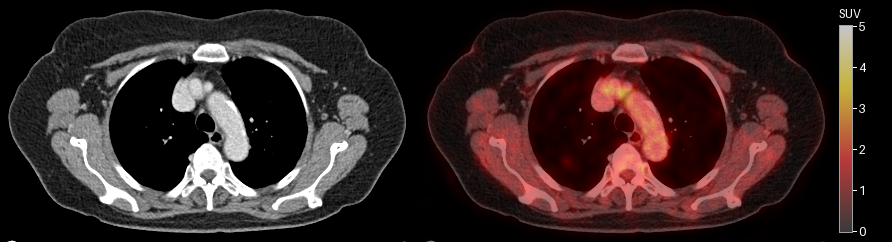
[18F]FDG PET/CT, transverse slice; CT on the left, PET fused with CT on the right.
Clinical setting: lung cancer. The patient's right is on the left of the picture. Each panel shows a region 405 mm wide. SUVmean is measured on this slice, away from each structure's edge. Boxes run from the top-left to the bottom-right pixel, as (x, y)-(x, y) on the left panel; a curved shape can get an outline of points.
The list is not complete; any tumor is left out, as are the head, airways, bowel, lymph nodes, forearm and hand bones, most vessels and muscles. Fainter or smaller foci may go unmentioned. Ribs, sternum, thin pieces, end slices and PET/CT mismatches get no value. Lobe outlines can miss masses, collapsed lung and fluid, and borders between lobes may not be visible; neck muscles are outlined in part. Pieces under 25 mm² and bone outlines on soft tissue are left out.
Thoracic level.
Anatomy and uptake:
Left lower lobe: (231, 165)-(283, 187)
Right lower lobe: (159, 177)-(181, 188)
Left upper lobe: (224, 59)-(306, 175); SUVmean about 0.5
Right upper lobe: (110, 62)-(207, 188); SUVmean about 0.5
Aorta: (210, 94)-(249, 161); SUVmean about 2.0
Left deep back muscles: (214, 189)-(240, 205); SUVmean about 0.9
Right deep back muscles: (181, 189)-(204, 207); SUVmean about 0.9
Left scapula: outline (341, 142) (345, 142) (346, 147) (335, 155) (330, 169) (316, 184) (314, 193) (320, 200) (319, 204) (310, 206) (304, 196) (298, 196) (283, 200) (276, 208) (273, 206) (279, 198) (310, 186) (329, 165) (331, 146)
Right scapula: outline (73, 137) (85, 140) (88, 164) (109, 184) (131, 196) (136, 210) (121, 197) (109, 203) (100, 199) (106, 191) (105, 187) (86, 166) (82, 150) (71, 143)
Sternum: (194, 44)-(227, 61)
Vertebrae (parts of two levels): (194, 145)-(223, 170) and (213, 169)-(238, 195) and (193, 172)-(204, 184) and (202, 183)-(218, 210) and (182, 186)-(193, 195)
Right ribs: (117, 60)-(153, 91) and (117, 166)-(141, 190) and (168, 167)-(192, 195)
Left ribs: (265, 57)-(307, 111) and (224, 164)-(253, 195) and (276, 169)-(298, 188)